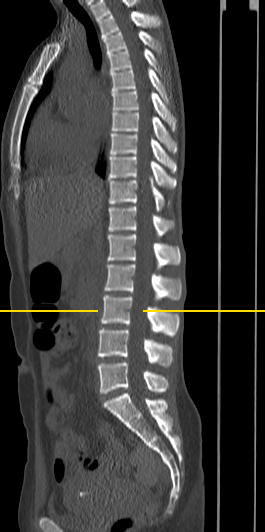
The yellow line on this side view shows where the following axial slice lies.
The line crosses the L3 vertebral body.
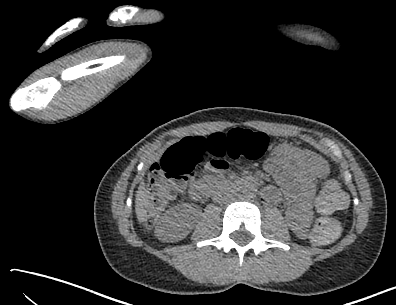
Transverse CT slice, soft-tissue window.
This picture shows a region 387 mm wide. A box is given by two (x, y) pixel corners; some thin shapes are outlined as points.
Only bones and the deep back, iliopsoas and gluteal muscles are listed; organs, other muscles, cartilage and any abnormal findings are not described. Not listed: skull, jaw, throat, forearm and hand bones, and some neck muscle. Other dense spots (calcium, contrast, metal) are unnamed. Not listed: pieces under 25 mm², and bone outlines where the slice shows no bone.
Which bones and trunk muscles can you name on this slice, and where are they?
L3 vertebra: outline (234, 202) (253, 204) (259, 212) (259, 234) (285, 244) (289, 249) (270, 246) (256, 252) (248, 248) (242, 253) (240, 263) (235, 248) (225, 251) (224, 246) (197, 245) (222, 234) (223, 215) (226, 207). Left deep back muscles at (245, 249)-(305, 282). Right deep back muscles: (174, 249)-(236, 282). Left psoas at (263, 206)-(289, 237). Right psoas at (194, 204)-(221, 237).